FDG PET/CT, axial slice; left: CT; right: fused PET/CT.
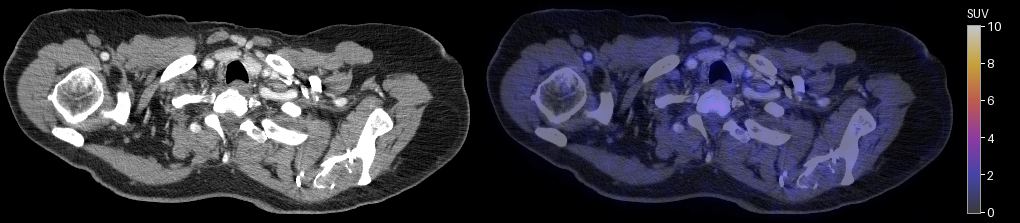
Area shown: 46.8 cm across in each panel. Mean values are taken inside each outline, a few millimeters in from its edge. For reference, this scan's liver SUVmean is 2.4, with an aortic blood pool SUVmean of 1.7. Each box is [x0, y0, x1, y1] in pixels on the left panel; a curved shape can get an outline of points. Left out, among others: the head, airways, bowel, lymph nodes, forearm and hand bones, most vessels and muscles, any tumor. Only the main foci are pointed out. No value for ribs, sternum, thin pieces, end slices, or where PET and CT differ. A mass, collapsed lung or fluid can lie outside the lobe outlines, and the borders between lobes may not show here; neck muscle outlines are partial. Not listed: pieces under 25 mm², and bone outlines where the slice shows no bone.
Lower neck and top of the chest.
On this slice:
Left thyroid lobe: [236, 51, 261, 76]
Right thyroid lobe: [214, 50, 235, 65]
Left deep back muscles: [232, 137, 263, 167]; SUVmean 0.9
Right deep back muscles: [192, 130, 219, 158]; SUVmean 1.0
Left clavicle: [265, 54, 293, 75]; SUVmean 0.9
Right clavicle: [160, 55, 196, 82]; SUVmean 0.5
Right humerus: [49, 67, 103, 123]; SUVmean 0.7
Left scapula: outline 377,108 388,115 392,125 374,141 369,181 365,184 358,182 362,165 357,159 350,171 339,162 321,174 320,167 325,162 355,146 369,115; SUVmean 1.0
Right scapula: [98, 93, 129, 126] and [53, 127, 83, 146]; SUVmean 0.7
Vertebrae (parts of two levels): [214, 90, 247, 115] and [208, 116, 217, 121] and [204, 117, 222, 133] and [240, 120, 265, 141] and [191, 122, 200, 132] and [223, 154, 227, 159]; SUVmean 2.1
Right rib: [172, 95, 205, 106]
Left ribs: [281, 103, 300, 115] and [261, 119, 307, 144]